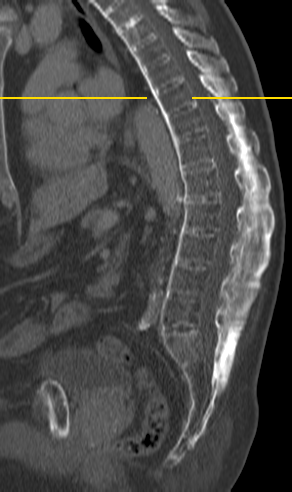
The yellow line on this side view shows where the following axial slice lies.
Level: T10.
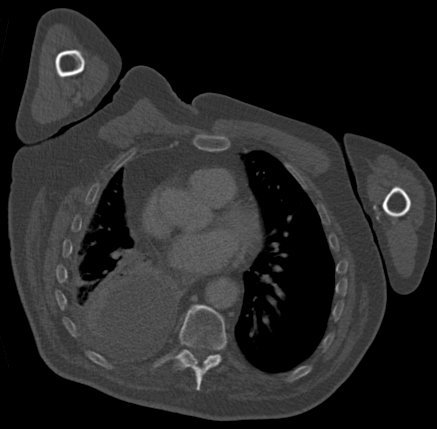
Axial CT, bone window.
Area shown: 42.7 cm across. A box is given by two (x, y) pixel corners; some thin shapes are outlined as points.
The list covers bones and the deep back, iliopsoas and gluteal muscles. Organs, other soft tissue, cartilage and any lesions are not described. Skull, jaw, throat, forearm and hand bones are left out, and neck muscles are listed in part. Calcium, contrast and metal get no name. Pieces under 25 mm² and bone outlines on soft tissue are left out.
Structures:
- T10 vertebra: (180, 304)-(225, 349) and (191, 359)-(219, 378)
- Part of T11: (174, 350)-(196, 369) and (205, 355)-(219, 363) and (197, 378)-(201, 389)
- Sternum: (195, 141)-(227, 150)
- Left humerus: (382, 186)-(410, 216)
- Right humerus: (55, 50)-(85, 77)
- Left deep back muscles: (206, 370)-(248, 395)
- Right deep back muscles: (145, 365)-(192, 392)
- Right ribs: (113, 150)-(135, 171) and (85, 184)-(98, 203) and (71, 216)-(81, 231) and (63, 239)-(71, 257) and (57, 265)-(67, 281) and (56, 290)-(65, 309) and (63, 318)-(78, 337) and (88, 352)-(112, 368)
- Left ribs: (286, 164)-(305, 187) and (317, 205)-(330, 224) and (330, 235)-(338, 251) and (336, 261)-(347, 272) and (336, 279)-(345, 295) and (333, 302)-(342, 320) and (322, 333)-(332, 351) and (286, 365)-(310, 380)